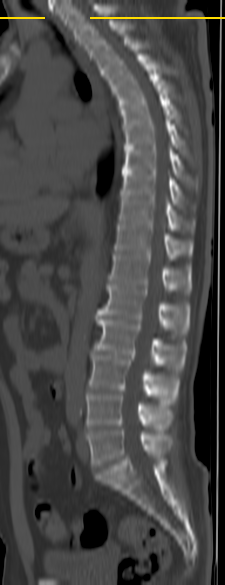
Sagittal CT along the spine; the yellow line, broken over the vertebra, marks the level of the next picture.
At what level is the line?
The line runs through the body of T1.
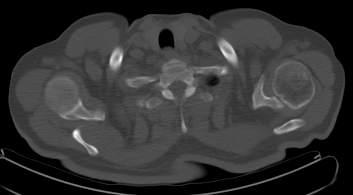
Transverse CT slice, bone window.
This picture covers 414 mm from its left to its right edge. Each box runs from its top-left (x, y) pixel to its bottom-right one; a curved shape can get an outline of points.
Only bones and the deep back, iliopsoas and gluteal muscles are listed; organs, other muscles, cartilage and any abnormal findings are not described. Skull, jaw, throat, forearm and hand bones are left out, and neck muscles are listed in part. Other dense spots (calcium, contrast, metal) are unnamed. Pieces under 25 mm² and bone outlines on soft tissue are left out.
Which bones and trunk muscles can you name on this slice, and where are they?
Part of C7: (162, 60) to (185, 71). T1 vertebra at (155, 69) to (197, 99). The part of T2 is at (146, 97) to (161, 108) and (199, 92) to (212, 101) and (181, 114) to (186, 131). Left 1st rib at (191, 61) to (231, 75). The right 1st rib is at (125, 75) to (158, 86). Right 2nd rib at (136, 98) to (147, 106). The left clavicle is at (218, 38) to (236, 64). Right clavicle: (110, 46) to (122, 69). Left humerus at (272, 61) to (314, 108). The right humerus is at (46, 76) to (80, 115). The left scapula is at (253, 82) to (285, 108) and (274, 119) to (304, 133). The right scapula is at (61, 100) to (103, 123) and outline (78, 125) (80, 125) (81, 136) (86, 142) (96, 148) (96, 154) (89, 153) (73, 137) (73, 131). Left deep back muscles: (186, 97) to (208, 128). The right deep back muscles are at (150, 102) to (176, 131).